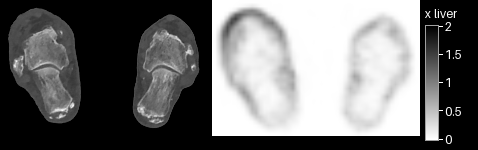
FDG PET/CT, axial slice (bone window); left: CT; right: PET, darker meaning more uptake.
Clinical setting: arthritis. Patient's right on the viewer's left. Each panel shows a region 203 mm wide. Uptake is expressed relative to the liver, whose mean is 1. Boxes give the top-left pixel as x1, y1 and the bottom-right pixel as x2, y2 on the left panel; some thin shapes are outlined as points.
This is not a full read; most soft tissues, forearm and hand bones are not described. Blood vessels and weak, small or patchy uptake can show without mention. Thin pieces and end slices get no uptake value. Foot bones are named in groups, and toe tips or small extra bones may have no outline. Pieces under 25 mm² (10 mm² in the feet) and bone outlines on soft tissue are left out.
The slice passes through the ankles or feet.
Structures:
- Left fibula: x1=191 y1=64 x2=195 y2=69
- Right fibula: x1=13 y1=55 x2=26 y2=74
- Left tarsal bones: x1=137 y1=29 x2=191 y2=123; about 0.1 x liver
- Right tarsal bones: x1=23 y1=27 x2=73 y2=117; about 0.1 x liver
Increased uptake in the right ankle or foot covers x1=10 y1=10 x2=69 y2=49 (up to 1.5 x liver). Blood vessels and other physiologic uptake can look like this, as can disease.